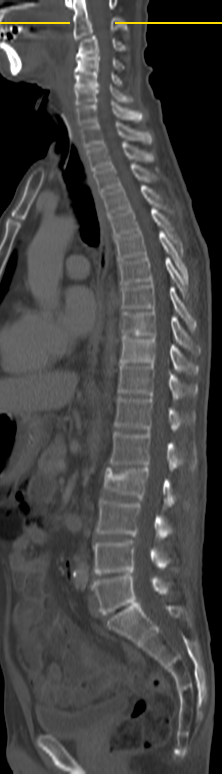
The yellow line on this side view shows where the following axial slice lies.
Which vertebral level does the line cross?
Level: C2.
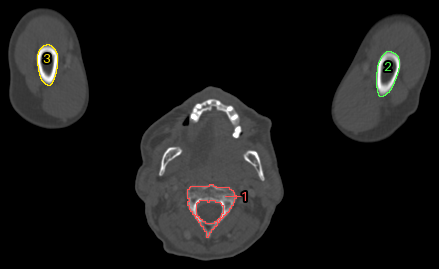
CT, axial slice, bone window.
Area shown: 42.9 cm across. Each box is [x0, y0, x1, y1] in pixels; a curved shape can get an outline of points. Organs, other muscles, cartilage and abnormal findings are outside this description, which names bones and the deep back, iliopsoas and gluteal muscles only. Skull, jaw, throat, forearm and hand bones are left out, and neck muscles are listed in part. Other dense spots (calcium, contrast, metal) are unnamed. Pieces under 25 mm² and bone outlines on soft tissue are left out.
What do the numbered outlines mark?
1: C2
2: left humerus
3: right humerus